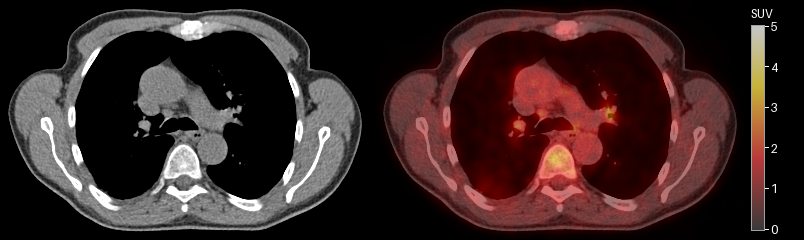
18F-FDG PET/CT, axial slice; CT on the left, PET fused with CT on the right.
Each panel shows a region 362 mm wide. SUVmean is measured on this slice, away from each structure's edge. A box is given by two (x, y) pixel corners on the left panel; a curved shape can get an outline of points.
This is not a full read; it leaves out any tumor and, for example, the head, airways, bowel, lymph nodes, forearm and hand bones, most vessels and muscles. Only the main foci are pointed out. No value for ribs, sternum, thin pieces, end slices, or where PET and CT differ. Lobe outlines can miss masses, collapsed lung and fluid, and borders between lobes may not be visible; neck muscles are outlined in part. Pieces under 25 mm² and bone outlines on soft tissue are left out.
The slice passes through the chest.
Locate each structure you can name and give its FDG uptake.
The left lower lobe is at (208, 138)-(291, 198), SUVmean 0.5. Right lower lobe at outline (166, 149) (161, 170) (150, 187) (130, 198) (114, 198) (106, 193) (109, 189) (144, 180). Left upper lobe, (171, 32)-(295, 150), SUVmean 0.5. Right upper lobe (75, 32)-(181, 190) and (149, 115)-(162, 130): SUVmean 0.6. The aorta is at (142, 65)-(185, 101) and (197, 132)-(227, 164), SUVmean 1.6. The pulmonary artery is at (191, 94)-(224, 128). The left deep back muscles are at (191, 195)-(221, 214), SUVmean 0.9. The right deep back muscles are at (148, 195)-(179, 214), SUVmean 1.0. Left scapula: outline (323, 127) (329, 129) (329, 136) (321, 148) (316, 164) (311, 173) (294, 190) (288, 201) (287, 192) (303, 179) (313, 164) (319, 148) (318, 133). Right scapula: outline (44, 117) (49, 118) (52, 124) (55, 154) (66, 171) (81, 183) (80, 189) (74, 186) (57, 163) (49, 135) (41, 127) (41, 119). The sternum is at (178, 21)-(205, 38). Vertebrae (parts of two levels) (165, 145)-(199, 178) and (166, 188)-(207, 201) and (182, 205)-(187, 210): SUVmean 2.5. Right ribs: (82, 49)-(97, 74) and (69, 108)-(74, 127) and (72, 146)-(82, 164) and (154, 175)-(166, 192) and (91, 186)-(119, 210). Left ribs: (288, 74)-(298, 96) and (296, 122)-(301, 141) and (283, 163)-(293, 184) and (228, 194)-(259, 210).